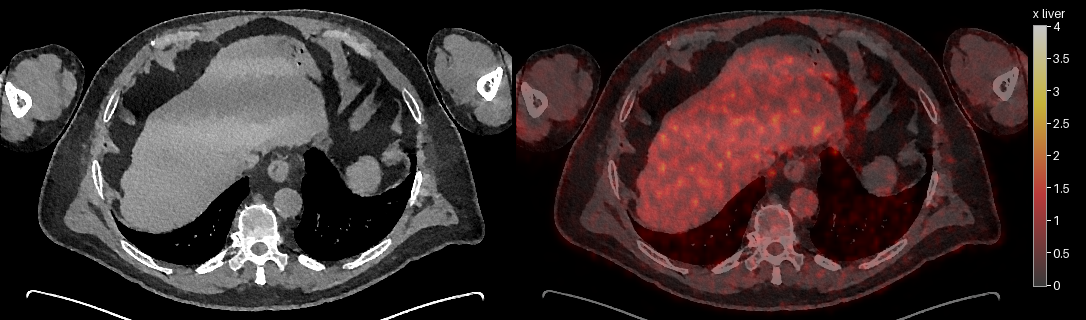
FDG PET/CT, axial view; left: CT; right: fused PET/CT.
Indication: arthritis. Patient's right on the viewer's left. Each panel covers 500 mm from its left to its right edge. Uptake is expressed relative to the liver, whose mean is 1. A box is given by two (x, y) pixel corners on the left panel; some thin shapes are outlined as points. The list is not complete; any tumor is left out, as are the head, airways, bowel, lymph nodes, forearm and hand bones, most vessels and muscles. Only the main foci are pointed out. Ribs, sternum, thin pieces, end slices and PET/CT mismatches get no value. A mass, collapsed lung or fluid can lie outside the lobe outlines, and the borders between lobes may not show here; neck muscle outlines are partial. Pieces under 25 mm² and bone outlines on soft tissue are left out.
Level of the lung bases and upper abdomen.
Liver (118, 34)-(323, 234): here 1.0 times the whole liver's mean. Left lower lobe, (295, 149)-(417, 260), mean uptake 0.3 times the liver's. The right lower lobe is at outline (242, 178) (248, 181) (248, 193) (238, 203) (220, 249) (205, 262) (181, 265) (156, 259) (130, 242) (116, 225) (119, 223) (136, 234) (168, 237) (195, 223), mean uptake 0.4 times the liver's. Spleen: (342, 157)-(383, 196). Stomach, (269, 34)-(323, 84), mean uptake 0.2 times the liver's. Aorta, (273, 188)-(301, 216), mean uptake 0.8 times the liver's. The inferior vena cava is at (240, 151)-(258, 170), mean uptake 0.9 times the liver's. The left deep back muscles are at (266, 266)-(327, 288), mean uptake 0.4 times the liver's. Right deep back muscles, (192, 264)-(254, 288), mean uptake 0.5 times the liver's. The left humerus is at (477, 65)-(503, 99), mean uptake 0.2 times the liver's. The right humerus is at (4, 82)-(31, 116), mean uptake 0.3 times the liver's. The vertebrae (parts of two levels) are at (229, 206)-(287, 269) and (256, 269)-(264, 285), mean uptake 0.6 times the liver's. The right ribs are at (103, 93)-(117, 121) and (92, 161)-(103, 198) and (233, 234)-(239, 247) and outline (123, 243) (130, 244) (138, 252) (150, 256) (157, 266) (173, 271) (160, 271) (140, 262) (124, 249) and (194, 252)-(224, 273). Left ribs at (403, 90)-(420, 123) and (409, 172)-(420, 206) and outline (385, 241) (390, 242) (384, 251) (353, 268) (341, 268) (345, 264) (356, 261) (361, 253) (367, 252) and (298, 253)-(325, 269).